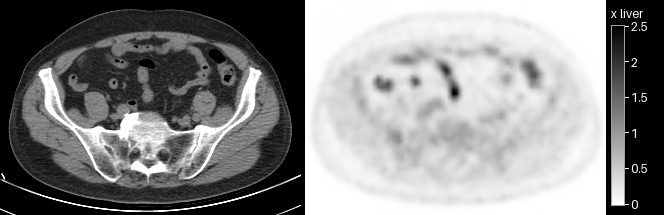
FDG PET/CT, transverse slice; CT on the left, PET in inverted gray scale on the right.
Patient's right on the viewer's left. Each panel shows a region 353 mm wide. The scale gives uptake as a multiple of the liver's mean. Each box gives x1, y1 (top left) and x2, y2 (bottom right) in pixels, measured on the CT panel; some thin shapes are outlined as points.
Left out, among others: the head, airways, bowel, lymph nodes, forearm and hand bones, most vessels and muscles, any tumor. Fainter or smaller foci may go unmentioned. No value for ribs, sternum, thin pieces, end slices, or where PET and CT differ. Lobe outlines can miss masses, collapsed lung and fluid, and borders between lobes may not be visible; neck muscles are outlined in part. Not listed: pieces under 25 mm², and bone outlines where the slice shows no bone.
Pelvic level.
[{"structure": "left iliac artery", "location": "x1=192 y1=114 x2=197 y2=120"}, {"structure": "right iliac artery", "location": "x1=117 y1=105 x2=123 y2=111"}, {"structure": "left iliac vein", "location": "x1=178 y1=117 x2=190 y2=126"}, {"structure": "right iliac vein", "location": "x1=111 y1=111 x2=122 y2=120"}, {"structure": "left deep back muscles", "location": "x1=152 y1=175 x2=175 y2=187"}, {"structure": "right deep back muscles", "location": "x1=120 y1=172 x2=143 y2=187", "uptake": "mean uptake 0.4 times the liver's"}, {"structure": "left gluteus maximus", "location": "outline 250,148 255,149 256,158 246,168 207,183 195,182 213,167", "uptake": "mean uptake 0.3 times the liver's"}, {"structure": "right gluteus maximus", "location": "x1=52 y1=154 x2=98 y2=181", "uptake": "mean uptake 0.3 times the liver's"}, {"structure": "left gluteus medius", "location": "outline 266,92 272,94 276,103 276,117 270,128 253,141 212,162 213,153 220,143 258,115", "uptake": "mean uptake 0.3 times the liver's"}, {"structure": "right gluteus medius", "location": "outline 27,103 75,140 84,149 86,157 76,158 35,139 23,115 23,108", "uptake": "mean uptake 0.4 times the liver's"}, {"structure": "left gluteus minimus", "location": "x1=232 y1=106 x2=256 y2=130"}, {"structure": "right gluteus minimus", "location": "outline 37,85 41,89 44,106 59,124 51,121 39,110 35,95"}, {"structure": "left iliopsoas", "location": "outline 245,75 246,82 239,105 227,121 218,126 210,126 195,114 192,102 200,92 208,92 213,96 213,114 232,106", "uptake": "mean uptake 0.4 times the liver's"}, {"structure": "right iliopsoas", "location": "x1=60 y1=93 x2=107 y2=127", "uptake": "mean uptake 0.5 times the liver's"}, {"structure": "left ilium", "location": "outline 250,68 260,72 254,87 254,105 251,112 220,138 198,173 184,178 182,173 196,147 200,126 217,128 235,115", "uptake": "mean uptake 0.6 times the liver's"}, {"structure": "right ilium", "location": "outline 46,68 50,69 65,115 82,128 97,127 99,142 115,162 118,176 116,180 110,181 96,170 76,134 46,108 44,85 39,76 39,72", "uptake": "mean uptake 0.7 times the liver's"}, {"structure": "sacrum", "location": "x1=98 y1=118 x2=198 y2=178", "uptake": "mean uptake 0.7 times the liver's"}]
Further areas of uptake in the abdomen or pelvis: x1=147 y1=88 x2=152 y2=95; peak over 2.5 x liver, where the scale ends.